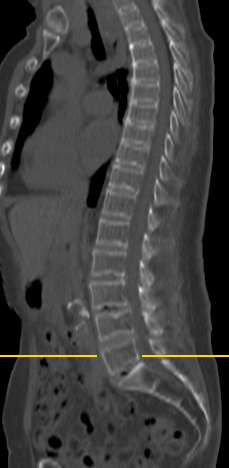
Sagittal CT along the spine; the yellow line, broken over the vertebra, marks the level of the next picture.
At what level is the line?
The slice is at L5.
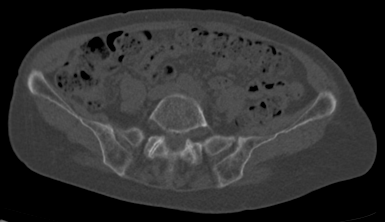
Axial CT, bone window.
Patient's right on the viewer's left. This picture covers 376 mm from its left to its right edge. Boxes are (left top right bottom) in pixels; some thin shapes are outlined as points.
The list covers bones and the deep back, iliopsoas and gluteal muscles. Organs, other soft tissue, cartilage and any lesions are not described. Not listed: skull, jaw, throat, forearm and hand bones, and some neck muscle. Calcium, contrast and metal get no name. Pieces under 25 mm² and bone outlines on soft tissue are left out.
Structures:
L5 vertebra: (149 94 206 132) and outline 158,144 162,144 168,150 169,155 171,153 176,153 177,151 182,151 186,147 188,148 188,149 185,150 185,152 190,153 191,151 191,158 193,159 193,163 191,161 184,160 180,155 177,155 174,158 171,157 168,154 164,155 163,157 161,157 160,155 155,155 154,157 151,157 152,151 154,150 154,148
Left ilium: outline 321,90 333,91 336,98 336,107 330,115 278,133 273,140 255,147 243,165 240,178 225,186 217,186 215,164 237,149 240,136 265,138 290,127 314,103
Right ilium: outline 32,68 42,71 49,86 81,116 113,128 114,138 131,156 125,168 126,177 120,177 104,163 100,142 91,129 53,101 30,92 27,76
Sacrum: (194 134 234 155) and (115 127 145 146) and (147 136 153 143)
Left deep back muscles: (177 167 211 189)
Right deep back muscles: (132 158 165 184)
Left gluteus maximus: (244 165 274 183)
Right gluteus maximus: (72 151 102 169)
Left gluteus medius: outline 315,119 325,119 325,127 314,143 293,154 252,166 252,158 261,147
Right gluteus medius: outline 37,98 53,104 93,134 99,152 92,152 50,124 35,106
Left psoas: (215 87 245 117)
Left iliacus: outline 304,105 308,105 307,109 296,121 271,132 246,133 241,130 244,125 263,124
Right psoas: (120 78 145 110)
Right iliacus: outline 64,96 83,105 92,113 103,114 106,120 86,117 77,112 67,103